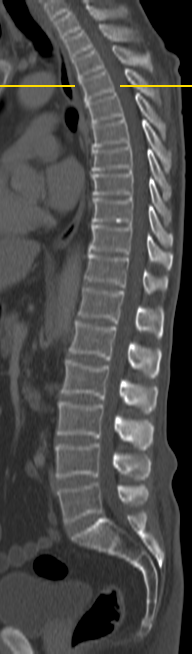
Sagittal CT along the spine; the yellow line, broken over the vertebra, marks the level of the next picture.
The line runs through the body of T4.
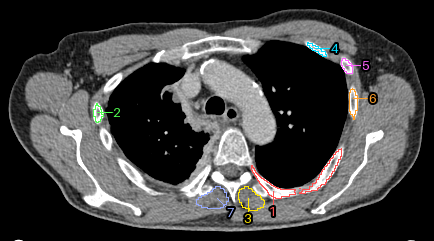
Transverse CT slice, soft-tissue window.
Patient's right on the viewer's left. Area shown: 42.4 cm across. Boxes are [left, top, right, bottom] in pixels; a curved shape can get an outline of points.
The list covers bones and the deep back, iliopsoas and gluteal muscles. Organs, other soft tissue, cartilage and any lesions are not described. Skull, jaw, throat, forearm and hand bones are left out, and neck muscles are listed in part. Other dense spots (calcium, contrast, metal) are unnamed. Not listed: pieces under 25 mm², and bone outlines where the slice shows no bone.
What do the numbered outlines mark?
1: left rib 5
2: right rib 3
3: left paraspinal muscles
4: left rib 2
5: left rib 3
6: left rib 4
7: right paraspinal muscles
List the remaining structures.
T4: [215, 129, 251, 165] and [212, 175, 251, 199]
Part of T5: [253, 185, 266, 194] and [199, 185, 211, 194] and [241, 172, 249, 179] and [213, 172, 223, 178]
Right rib 1: [153, 51, 163, 62]
Right rib 2: [104, 74, 120, 91]
Right rib 4: [101, 129, 111, 150]
Right rib 5: outline 119,160 123,160 135,169 147,188 160,193 153,194 139,187 122,170 and outline 209,165 209,173 196,194 185,194 181,189 191,183
Sternum: [184, 36, 246, 56]
Left scapula: outline 376,131 381,131 382,136 368,146 366,162 349,185 325,206 324,212 313,212 346,186 364,159 367,135
Right scapula: outline 63,126 81,132 80,157 98,185 117,200 137,206 138,214 129,206 114,201 93,205 85,200 94,192 95,185 77,160 74,139 62,133